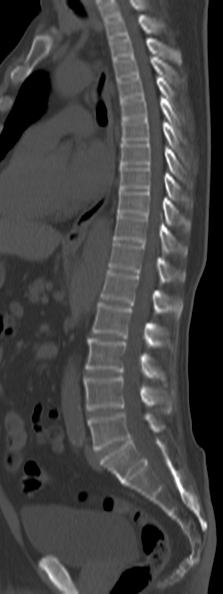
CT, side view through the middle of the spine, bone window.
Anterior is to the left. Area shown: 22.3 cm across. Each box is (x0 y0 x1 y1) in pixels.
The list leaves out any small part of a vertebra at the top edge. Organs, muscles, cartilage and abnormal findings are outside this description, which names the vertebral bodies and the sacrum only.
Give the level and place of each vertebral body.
T1 at (100 3 118 17). The T2 vertebra is at (106 20 126 35). T3 at (111 40 132 56). T4 at (113 60 136 77). T5 at (117 79 143 98). T6: (122 99 146 119). T7 at (122 123 149 140). T8 at (121 144 150 164). T9: (121 168 150 188). T10: (117 192 149 215). T11: (114 217 147 239). T12: (111 243 143 269). L1: (103 273 136 299). The L2 vertebra is at (93 304 129 335). The L3 vertebra is at (88 339 124 370). The L4 vertebra is at (85 378 123 407). L5 at (89 414 127 448). Sacrum and coccyx at (100 438 205 584).